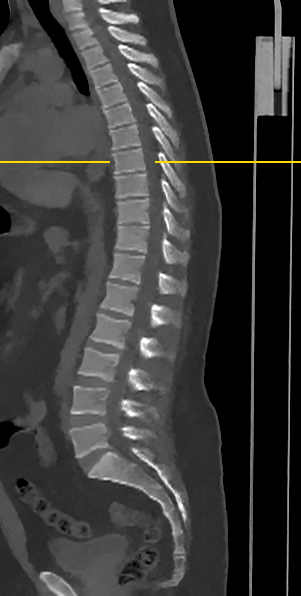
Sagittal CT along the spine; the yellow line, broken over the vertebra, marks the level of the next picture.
The slice is at T8.
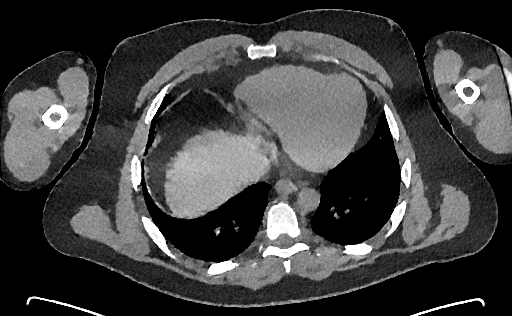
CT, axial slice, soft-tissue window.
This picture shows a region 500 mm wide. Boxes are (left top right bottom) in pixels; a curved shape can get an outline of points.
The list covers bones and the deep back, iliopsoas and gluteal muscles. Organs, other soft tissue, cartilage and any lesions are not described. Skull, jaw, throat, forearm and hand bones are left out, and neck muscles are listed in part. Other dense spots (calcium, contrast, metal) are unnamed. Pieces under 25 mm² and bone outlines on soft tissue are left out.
Anatomy:
Part of T7: (284 261 289 271)
T8 vertebra: (265 205 300 237) and (264 245 306 259)
Left 5th rib: (385 104 397 140)
Left 6th rib: (401 160 410 186)
Left 7th rib: (386 201 405 236)
Left 8th rib: (343 244 370 254)
Right 5th rib: (146 86 168 123)
Right 6th rib: (132 156 140 189)
Right 7th rib: outline 143,218 153,223 159,230 166,248 174,257 169,256 152,239 144,226
Right 8th rib: (209 261 237 274)
Sternum: (247 44 276 58)
Left humerus: (456 79 479 102)
Right humerus: (41 103 66 128)
Left deep back muscles: (292 253 339 272)
Right deep back muscles: (234 257 282 282)